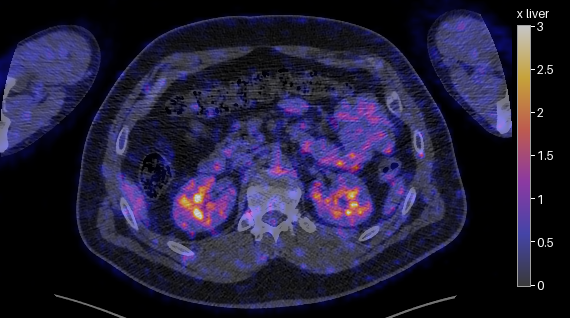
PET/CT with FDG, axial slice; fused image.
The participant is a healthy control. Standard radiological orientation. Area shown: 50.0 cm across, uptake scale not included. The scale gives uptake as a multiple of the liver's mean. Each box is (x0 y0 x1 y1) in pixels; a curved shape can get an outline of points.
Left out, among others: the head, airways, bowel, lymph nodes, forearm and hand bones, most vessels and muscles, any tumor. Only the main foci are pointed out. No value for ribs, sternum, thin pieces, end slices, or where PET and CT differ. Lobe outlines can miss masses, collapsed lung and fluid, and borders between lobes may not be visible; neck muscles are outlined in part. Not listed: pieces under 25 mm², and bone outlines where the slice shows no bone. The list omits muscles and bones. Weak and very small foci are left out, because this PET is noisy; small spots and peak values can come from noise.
Abdomen.
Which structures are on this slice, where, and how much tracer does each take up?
Left kidney (308 174 370 226): mean uptake 1.3 times the liver's. Right kidney (172 175 237 233): mean uptake 1.4 times the liver's. Liver, (123 174 149 223), mean uptake on this slice 0.9 times the whole liver's mean. Pancreas (216 129 258 159): mean uptake 0.5 times the liver's. Spleen (381 174 406 217): mean uptake 0.6 times the liver's. Aorta, (267 151 286 170), mean uptake 0.8 times the liver's. The inferior vena cava is at (233 154 251 166).
On PET there is increased uptake at (345 210 351 214), (347 190 356 198) and (350 202 357 207), in or next to the left kidney (brightest of these: peak above 3 times the liver's mean, the top of the scale). Increased uptake in or close to the right kidney lies at (180 196 191 207), (193 188 204 202) and (193 207 202 219); brightest of these: peak above 3 times the liver's mean, the top of the scale.